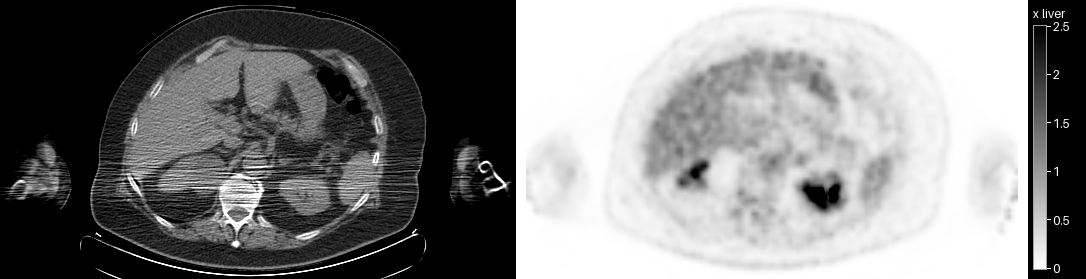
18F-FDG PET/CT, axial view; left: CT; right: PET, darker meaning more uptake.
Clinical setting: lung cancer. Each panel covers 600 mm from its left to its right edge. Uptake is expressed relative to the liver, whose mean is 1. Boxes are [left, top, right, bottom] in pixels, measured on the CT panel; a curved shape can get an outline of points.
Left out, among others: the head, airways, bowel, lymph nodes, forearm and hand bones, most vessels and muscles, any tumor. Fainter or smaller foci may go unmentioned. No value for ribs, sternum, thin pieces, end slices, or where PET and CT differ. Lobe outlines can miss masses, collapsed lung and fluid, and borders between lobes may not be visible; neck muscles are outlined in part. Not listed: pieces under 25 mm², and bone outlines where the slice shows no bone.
The slice passes through the abdomen.
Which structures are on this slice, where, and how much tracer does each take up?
[{"structure": "left adrenal", "location": "[279, 158, 295, 165]"}, {"structure": "right adrenal", "location": "[215, 147, 229, 152]"}, {"structure": "left kidney", "location": "[279, 175, 329, 215]", "uptake": "above the display maximum of 2.5 x liver"}, {"structure": "right kidney", "location": "[159, 161, 202, 192]", "uptake": "about 1.9 x liver"}, {"structure": "liver", "location": "[132, 48, 311, 175]", "uptake": "mean uptake on this slice 1.0 times the whole liver's mean"}, {"structure": "pancreas", "location": "[264, 110, 305, 138]"}, {"structure": "spleen", "location": "[338, 151, 370, 204]", "uptake": "about 0.9 x liver"}, {"structure": "stomach with its contents", "location": "[287, 73, 325, 138]", "uptake": "about 1.0 x liver"}, {"structure": "aorta", "location": "[243, 152, 264, 170]", "uptake": "about 1.1 x liver"}, {"structure": "IVC", "location": "[224, 135, 242, 147]"}, {"structure": "portal or splenic vein", "location": "[209, 107, 242, 132]"}, {"structure": "left paraspinal muscles", "location": "[241, 228, 289, 248]", "uptake": "about 0.4 x liver"}, {"structure": "right paraspinal muscles", "location": "[183, 223, 231, 242]", "uptake": "about 0.3 x liver"}, {"structure": "vertebrae (parts of two levels)", "location": "[219, 176, 261, 232] and [232, 242, 237, 246]", "uptake": "about 0.8 x liver"}, {"structure": "right ribs", "location": "[150, 82, 161, 97] and [131, 120, 136, 134] and [128, 175, 140, 195] and [156, 216, 171, 227]"}, {"structure": "left ribs", "location": "[375, 118, 381, 133] and [373, 152, 378, 164] and [352, 194, 368, 210] and [261, 217, 270, 226] and [296, 230, 318, 239]"}]
On PET there is increased uptake at [287, 184, 323, 209], in or next to the left kidney (peak above the display maximum of 2.5 x liver). On PET there is increased uptake at [174, 163, 189, 178], in or next to the right kidney (peak above the display maximum of 2.5 x liver).